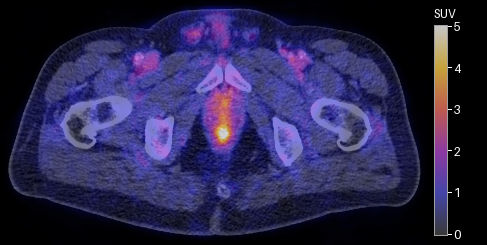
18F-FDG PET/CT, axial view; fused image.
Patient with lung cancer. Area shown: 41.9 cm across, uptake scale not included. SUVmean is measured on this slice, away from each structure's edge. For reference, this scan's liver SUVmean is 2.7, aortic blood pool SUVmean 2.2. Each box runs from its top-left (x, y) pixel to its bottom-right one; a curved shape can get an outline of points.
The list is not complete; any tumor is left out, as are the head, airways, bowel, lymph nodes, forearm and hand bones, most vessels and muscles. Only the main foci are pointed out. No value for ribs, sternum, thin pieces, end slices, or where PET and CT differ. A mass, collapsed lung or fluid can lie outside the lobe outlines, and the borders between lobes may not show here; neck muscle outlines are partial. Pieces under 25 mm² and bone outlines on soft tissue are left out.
Pelvic level.
Outlined structures:
Right femoral artery: (135, 54) to (142, 59)
Left gluteus maximus: (241, 143) to (390, 207); SUVmean 0.5
Right gluteus maximus: (43, 143) to (200, 210); SUVmean 0.6
Left iliopsoas: (312, 63) to (342, 93); SUVmean 0.7
Right iliopsoas: (95, 60) to (127, 88); SUVmean 0.8
Left ischium: (272, 117) to (302, 165); SUVmean 1.1
Left pubic bone: (225, 63) to (250, 91); SUVmean 1.5
Right ischium: (145, 117) to (173, 159); SUVmean 1.2
Right pubic bone: (197, 64) to (222, 93); SUVmean 1.3
Coccyx or lowest sacrum: (217, 185) to (228, 196)
Left femur: (310, 97) to (371, 150); SUVmean 0.7
Right femur: (60, 95) to (132, 147); SUVmean 0.6
Further areas of uptake in the abdomen or pelvis: (218, 127) to (228, 139); peak above SUV 5, the top of the scale.